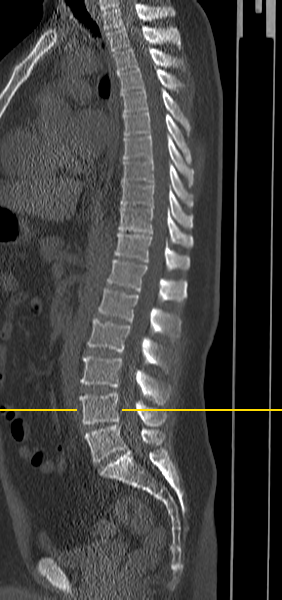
Sagittal CT along the spine; the yellow line, broken over the vertebra, marks the level of the next picture.
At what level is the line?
Level: L4.
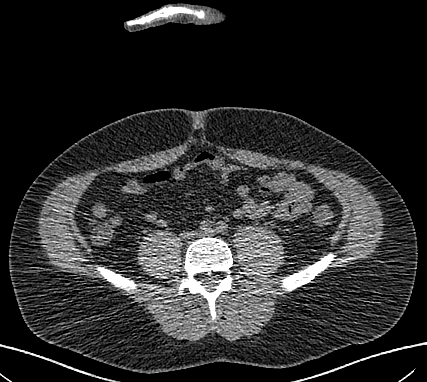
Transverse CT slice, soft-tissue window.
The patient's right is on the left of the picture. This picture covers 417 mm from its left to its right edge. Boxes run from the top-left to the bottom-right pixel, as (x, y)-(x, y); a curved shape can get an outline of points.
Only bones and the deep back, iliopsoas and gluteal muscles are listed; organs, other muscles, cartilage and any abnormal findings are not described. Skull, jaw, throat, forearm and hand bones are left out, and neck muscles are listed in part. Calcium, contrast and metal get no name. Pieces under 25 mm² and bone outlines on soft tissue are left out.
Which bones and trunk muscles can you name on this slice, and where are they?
The L4 vertebra is at (181, 238)-(231, 317). The left ilium is at outline (329, 253) (336, 253) (333, 260) (311, 280) (291, 290) (284, 290) (280, 286) (283, 279) (305, 270). The right ilium is at outline (93, 265) (100, 265) (116, 275) (129, 279) (137, 285) (136, 290) (127, 292) (115, 286). The left deep back muscles are at (220, 288)-(274, 337). Right deep back muscles at (150, 293)-(208, 338). Left psoas: (233, 225)-(280, 275). The right psoas is at (138, 231)-(182, 275).